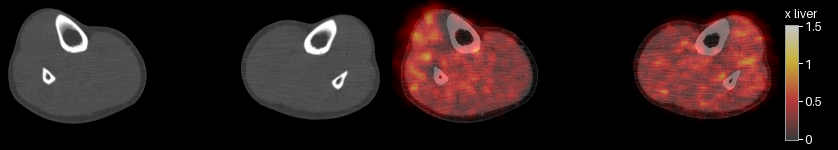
[18F]FDG PET/CT, axial view (bone window); CT on the left, PET fused with CT on the right.
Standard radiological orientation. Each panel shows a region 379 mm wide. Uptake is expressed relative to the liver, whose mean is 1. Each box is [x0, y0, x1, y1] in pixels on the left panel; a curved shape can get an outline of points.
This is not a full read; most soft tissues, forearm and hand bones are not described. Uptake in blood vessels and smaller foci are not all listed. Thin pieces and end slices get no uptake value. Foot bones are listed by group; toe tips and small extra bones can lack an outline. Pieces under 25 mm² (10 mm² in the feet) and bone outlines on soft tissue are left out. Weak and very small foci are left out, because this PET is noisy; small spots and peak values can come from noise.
The slice passes through the lower legs.
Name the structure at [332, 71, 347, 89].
Left fibula.
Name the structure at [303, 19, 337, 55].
Left tibia, mean uptake 0.1 times the liver's.
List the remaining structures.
Right fibula: [41, 67, 54, 84]
Right tibia: [55, 14, 87, 53]; mean uptake 0.2 times the liver's